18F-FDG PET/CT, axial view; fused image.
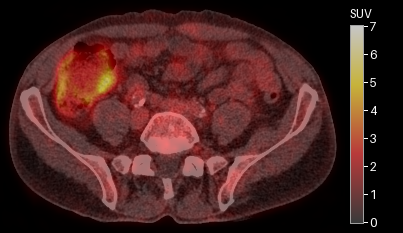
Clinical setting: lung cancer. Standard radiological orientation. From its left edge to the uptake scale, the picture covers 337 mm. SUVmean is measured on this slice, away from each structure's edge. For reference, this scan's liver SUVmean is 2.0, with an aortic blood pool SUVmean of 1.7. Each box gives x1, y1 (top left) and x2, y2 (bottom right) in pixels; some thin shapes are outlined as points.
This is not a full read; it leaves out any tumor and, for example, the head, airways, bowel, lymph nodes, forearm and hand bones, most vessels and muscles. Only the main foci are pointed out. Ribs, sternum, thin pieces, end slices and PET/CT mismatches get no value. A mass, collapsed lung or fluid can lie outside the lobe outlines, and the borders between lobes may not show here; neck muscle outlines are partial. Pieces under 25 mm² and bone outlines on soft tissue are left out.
Pelvis.
| Structure | Location | Uptake |
|---|---|---|
| left iliac artery | x1=188 y1=100 x2=207 y2=117 | - |
| right iliac artery | x1=132 y1=89 x2=147 y2=107 | - |
| left iliac vein | x1=162 y1=98 x2=194 y2=119 | SUVmean about 2.0, similar to the liver |
| right iliac vein | x1=129 y1=108 x2=147 y2=128 | SUVmean about 1.8, similar to the liver |
| left deep back muscles | x1=177 y1=183 x2=214 y2=216 | SUVmean about 0.8 |
| right deep back muscles | x1=122 y1=178 x2=162 y2=216 | SUVmean about 0.7 |
| left gluteus medius | outline 314,114 319,117 318,133 305,153 281,173 240,191 242,178 260,161 298,137 | SUVmean about 0.8 |
| right gluteus medius | outline 22,120 30,121 51,143 87,168 98,181 99,190 92,191 43,160 23,131 | SUVmean about 0.8 |
| left psoas | x1=211 y1=103 x2=248 y2=139 | SUVmean about 1.0 |
| left iliacus | outline 292,98 295,98 295,113 287,133 258,150 239,153 237,149 259,129 277,123 | SUVmean about 0.9 |
| right psoas | x1=94 y1=100 x2=128 y2=139 | SUVmean about 1.0 |
| right iliacus | outline 48,112 87,138 99,151 92,153 75,147 55,130 | SUVmean about 0.7 |
| left ilium | outline 303,83 318,95 304,127 251,163 234,185 231,192 233,202 225,210 220,210 217,195 235,157 264,152 288,133 294,122 | SUVmean about 1.4 |
| right ilium | outline 32,86 41,95 45,117 54,133 78,152 98,155 107,164 116,189 113,210 103,202 102,186 94,172 61,143 40,130 26,114 20,95 | SUVmean about 1.4 |
| sacrum | x1=112 y1=155 x2=150 y2=173 and x1=188 y1=155 x2=227 y2=174 | SUVmean about 1.2 |
| vertebra | x1=140 y1=112 x2=198 y2=153 and x1=183 y1=163 x2=198 y2=176 and x1=134 y1=164 x2=153 y2=174 and x1=163 y1=178 x2=173 y2=197 | SUVmean about 2.0 |
There is also increased uptake at x1=97 y1=69 x2=112 y2=92 and x1=58 y1=81 x2=63 y2=93 (brightest of these: peak SUV 5.6 in this picture), outside the named organs.